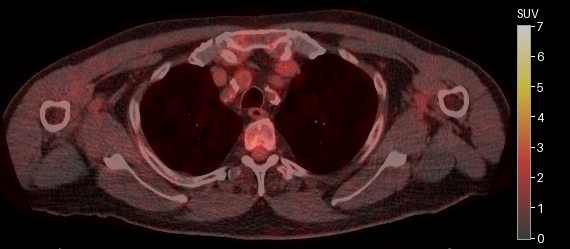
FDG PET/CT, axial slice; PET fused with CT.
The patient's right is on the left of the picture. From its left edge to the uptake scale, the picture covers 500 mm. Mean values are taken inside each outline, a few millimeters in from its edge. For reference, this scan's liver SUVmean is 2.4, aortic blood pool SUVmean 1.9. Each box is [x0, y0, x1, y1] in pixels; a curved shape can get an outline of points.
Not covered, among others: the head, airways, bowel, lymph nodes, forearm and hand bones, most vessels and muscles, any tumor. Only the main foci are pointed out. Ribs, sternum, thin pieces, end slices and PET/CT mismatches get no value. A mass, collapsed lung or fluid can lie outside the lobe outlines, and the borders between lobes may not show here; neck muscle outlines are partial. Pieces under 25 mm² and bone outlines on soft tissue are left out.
Thoracic level.
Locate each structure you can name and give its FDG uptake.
On this slice:
- Left upper lobe: [277, 56, 376, 172]; SUVmean 0.5, well below the liver
- Right upper lobe: [141, 65, 240, 174]; SUVmean 0.5, well below the liver
- Left deep back muscles: [266, 170, 296, 195]; SUVmean 0.7
- Right deep back muscles: [223, 168, 256, 197]; SUVmean 0.8
- Left clavicle: [281, 45, 291, 59]
- Right clavicle: [219, 49, 236, 62]
- Left humerus: [438, 86, 468, 117]; SUVmean 0.8
- Right humerus: [40, 100, 69, 131]; SUVmean 0.9
- Left scapula: outline 393,150 405,154 403,163 385,167 358,193 346,200 333,203 334,199 350,195 368,182; SUVmean 0.7
- Right scapula: outline 114,153 118,153 133,172 155,190 170,196 183,195 185,200 177,201 159,195 128,170 110,168 104,158; SUVmean 0.7
- Sternum: [222, 29, 289, 50]
- Vertebrae (parts of two levels): [244, 122, 274, 149] and [268, 156, 276, 160] and outline 244,157 250,158 257,165 262,165 268,161 275,162 263,172 263,192 261,194 258,193 258,178 255,171 242,161 and [278, 167, 290, 178] and [229, 168, 238, 176]; SUVmean 2.1
- Right ribs: [151, 64, 170, 80] and [131, 102, 139, 130] and outline 140,145 177,175 197,178 223,168 225,174 197,186 177,184 167,180 147,161
- Left ribs: [340, 50, 357, 64] and [309, 54, 319, 58] and [374, 74, 385, 98] and [360, 118, 382, 160] and [281, 158, 307, 175]